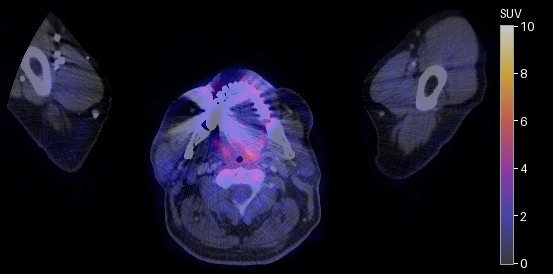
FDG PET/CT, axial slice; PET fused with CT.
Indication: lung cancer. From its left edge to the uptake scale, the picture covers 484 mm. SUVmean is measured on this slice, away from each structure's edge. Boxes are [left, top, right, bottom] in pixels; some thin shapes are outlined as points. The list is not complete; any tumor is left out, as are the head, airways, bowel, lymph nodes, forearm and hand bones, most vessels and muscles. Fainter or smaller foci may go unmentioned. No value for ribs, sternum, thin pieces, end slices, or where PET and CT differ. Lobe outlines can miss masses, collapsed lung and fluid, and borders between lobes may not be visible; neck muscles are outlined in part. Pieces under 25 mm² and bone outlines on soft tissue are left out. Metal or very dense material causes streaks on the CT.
Level of the upper cervical spine.
Structures:
Left humerus: [416, 64, 446, 111]; SUVmean 0.4
Right humerus: [22, 46, 51, 97]; SUVmean 0.8
Cervical vertebra: [217, 167, 263, 194] and [238, 201, 248, 214]; SUVmean 2.5
There is a focus of increased uptake at the level of the upper neck, near the midline, next to the spine (peak SUV 5.3 in this picture), at [212, 134, 266, 174]. Focal uptake at the level of the upper neck, over 4 cm in front of the spine, at [237, 84, 261, 101]: peak SUV 3.8 in this picture. There is a focus of increased uptake at the level of the upper neck, over 4 cm in front of the spine (peak SUV 3.6 in this picture), at [263, 115, 274, 129]. There is a focus of increased uptake at the level of the upper neck, over 4 cm in front of the spine (peak SUV 3.4 in this picture), at [199, 83, 220, 92]. Focal uptake at the level of the upper neck, over 4 cm in front of the spine, near the midline, at [238, 76, 252, 82]: peak SUV 3.3 in this picture.